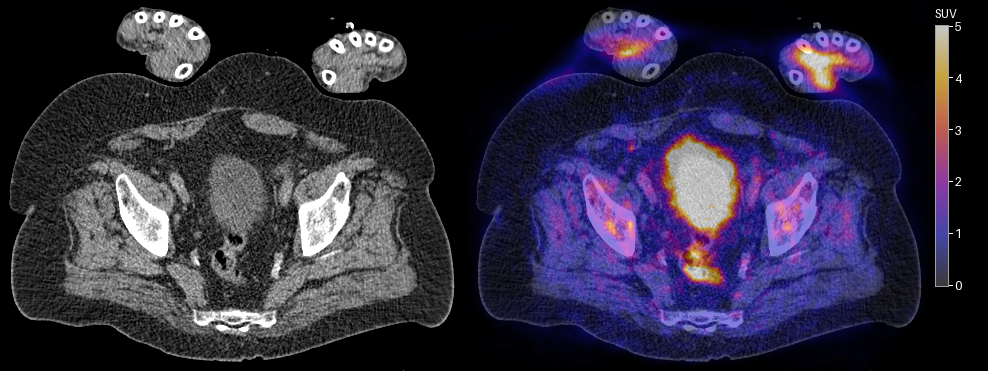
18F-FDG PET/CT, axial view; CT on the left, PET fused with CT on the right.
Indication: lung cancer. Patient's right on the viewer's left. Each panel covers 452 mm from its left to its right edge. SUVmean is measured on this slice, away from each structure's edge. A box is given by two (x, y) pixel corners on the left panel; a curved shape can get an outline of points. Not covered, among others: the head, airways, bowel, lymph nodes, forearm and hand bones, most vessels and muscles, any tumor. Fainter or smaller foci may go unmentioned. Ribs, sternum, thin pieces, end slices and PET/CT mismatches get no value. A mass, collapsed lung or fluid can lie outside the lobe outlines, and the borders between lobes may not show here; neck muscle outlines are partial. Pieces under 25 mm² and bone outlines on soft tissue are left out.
Pelvis.
Bladder (215, 158)-(259, 198): peak above the display maximum of SUV 5. The left external iliac artery is at (283, 176)-(293, 189). Right external iliac artery: (169, 173)-(182, 189). The left external iliac vein is at (278, 185)-(290, 204). The right external iliac vein is at (177, 187)-(188, 203). Left gluteus maximus (280, 265)-(411, 331): mean SUV 0.8. Right gluteus maximus, (66, 265)-(191, 329), mean SUV 1.0. Left gluteus medius, (319, 190)-(394, 275), mean SUV 1.1. Right gluteus medius, (72, 193)-(124, 267), mean SUV 1.2. The left gluteus minimus is at outline (360, 181) (370, 185) (361, 226) (344, 244) (334, 247) (351, 218), mean SUV 1.1. Right gluteus minimus outline (98, 182) (105, 184) (110, 193) (117, 221) (136, 239) (142, 250) (126, 246) (112, 234) (101, 217) (95, 198) (94, 185): mean SUV 1.3. The left iliopsoas muscle is at (295, 158)-(364, 200), mean SUV 1.1. The right iliopsoas muscle is at outline (114, 164) (133, 168) (167, 185) (171, 193) (168, 207) (160, 209) (154, 206) (127, 177) (111, 172) (109, 168), mean SUV 1.3. Left iliac bone, (298, 173)-(350, 255), mean SUV 1.7. The right iliac bone is at (115, 175)-(168, 255), mean SUV 2.0. Sacrum (194, 310)-(274, 331): mean SUV 1.1.
On PET there is increased uptake at (199, 138)-(268, 230), in or next to the bladder (peak above the display maximum of SUV 5).
There is a focus of increased uptake in or next to an elbow, forearm or hand (peak above the display maximum of SUV 5), at (332, 50)-(372, 86).
There is also increased uptake at (218, 266)-(251, 279), (222, 251)-(231, 259) and (155, 49)-(167, 54) (highest among them: peak above the display maximum of SUV 5), outside the named organs.